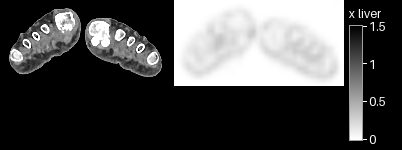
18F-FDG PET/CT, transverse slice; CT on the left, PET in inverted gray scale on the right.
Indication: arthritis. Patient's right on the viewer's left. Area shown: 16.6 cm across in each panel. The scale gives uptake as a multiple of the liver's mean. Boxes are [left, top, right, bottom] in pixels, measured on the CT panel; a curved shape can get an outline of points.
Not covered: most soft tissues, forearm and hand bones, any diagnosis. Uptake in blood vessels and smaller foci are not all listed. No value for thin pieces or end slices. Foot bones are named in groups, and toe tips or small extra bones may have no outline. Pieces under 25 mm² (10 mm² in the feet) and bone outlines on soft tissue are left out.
Ankle or foot level.
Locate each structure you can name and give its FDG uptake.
The left metatarsal bones are at [90, 21, 109, 45] and [148, 52, 156, 65] and [114, 30, 124, 40] and [127, 36, 135, 46] and [136, 44, 144, 52], mean uptake 0.1 times the liver's. Right metatarsal bones, [56, 12, 73, 32] and [31, 24, 49, 40] and [13, 50, 21, 62] and [22, 39, 30, 48], mean uptake 0.1 times the liver's.